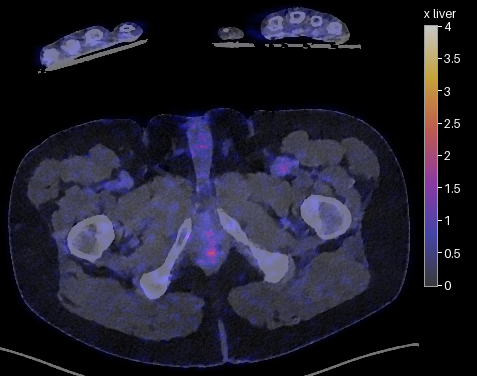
FDG PET/CT, transverse slice; fused image.
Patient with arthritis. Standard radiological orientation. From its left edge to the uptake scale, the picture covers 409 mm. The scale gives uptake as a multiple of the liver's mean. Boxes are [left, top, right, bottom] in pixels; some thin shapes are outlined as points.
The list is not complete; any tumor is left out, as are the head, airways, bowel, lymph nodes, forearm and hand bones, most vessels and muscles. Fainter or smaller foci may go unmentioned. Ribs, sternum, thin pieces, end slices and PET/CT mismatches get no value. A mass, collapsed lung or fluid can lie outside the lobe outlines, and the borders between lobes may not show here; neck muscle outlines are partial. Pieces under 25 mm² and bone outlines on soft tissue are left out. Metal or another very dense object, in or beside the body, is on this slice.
Pelvis.
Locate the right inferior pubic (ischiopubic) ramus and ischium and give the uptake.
Outline 188,219 190,232 173,262 167,287 162,295 151,300 141,289 141,276 165,263 178,228; mean uptake 0.3 times the liver's.
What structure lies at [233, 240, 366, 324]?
Left gluteus maximus, mean uptake 0.2 times the liver's.
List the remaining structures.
Right femur: [68, 215, 114, 260]; mean uptake 0.3 times the liver's
Left iliopsoas: [293, 177, 310, 196]; mean uptake 0.2 times the liver's
Left inferior pubic (ischiopubic) ramus and ischium: outline 218,210 233,218 258,250 288,258 288,267 279,281 266,280 258,262 227,234 218,218; mean uptake 0.4 times the liver's
Right iliopsoas: [105, 199, 118, 216]
Left femur: [301, 193, 351, 238]; mean uptake 0.4 times the liver's
Right gluteus maximus: [60, 263, 199, 338]; mean uptake 0.2 times the liver's